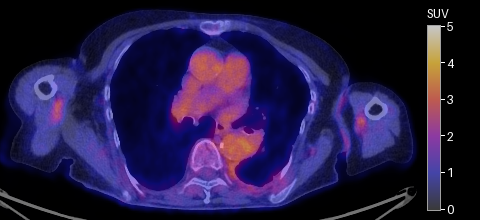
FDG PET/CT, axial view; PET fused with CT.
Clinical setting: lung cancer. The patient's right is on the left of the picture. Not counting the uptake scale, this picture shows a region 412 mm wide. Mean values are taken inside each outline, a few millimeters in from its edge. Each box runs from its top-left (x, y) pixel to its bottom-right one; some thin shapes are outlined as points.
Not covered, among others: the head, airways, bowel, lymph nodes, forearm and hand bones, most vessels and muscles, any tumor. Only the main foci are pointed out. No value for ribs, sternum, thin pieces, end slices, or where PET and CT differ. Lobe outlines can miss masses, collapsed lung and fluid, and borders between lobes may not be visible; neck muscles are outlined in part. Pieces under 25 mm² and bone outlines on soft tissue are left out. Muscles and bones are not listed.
Thoracic level.
| Structure | Location | Uptake |
|---|---|---|
| left lower lobe | (235, 129) to (294, 186) | SUVmean 0.8 |
| right lower lobe | (121, 115) to (214, 189) | SUVmean 0.8 |
| left upper lobe | (223, 32) to (310, 137) | SUVmean 0.6 |
| right upper lobe | (110, 29) to (208, 142) | SUVmean 0.5 |
| aorta | (189, 46) to (222, 80) and (221, 133) to (254, 160) | SUVmean 2.8 |
| pulmonary artery | outline (233, 52) (241, 54) (247, 62) (247, 73) (240, 86) (200, 114) (178, 115) (177, 105) (212, 85) (226, 56) | SUVmean 2.7 |